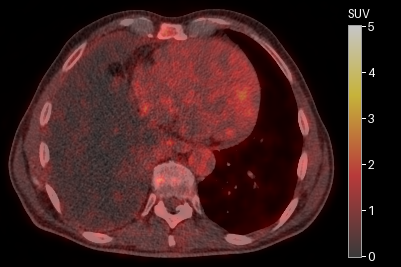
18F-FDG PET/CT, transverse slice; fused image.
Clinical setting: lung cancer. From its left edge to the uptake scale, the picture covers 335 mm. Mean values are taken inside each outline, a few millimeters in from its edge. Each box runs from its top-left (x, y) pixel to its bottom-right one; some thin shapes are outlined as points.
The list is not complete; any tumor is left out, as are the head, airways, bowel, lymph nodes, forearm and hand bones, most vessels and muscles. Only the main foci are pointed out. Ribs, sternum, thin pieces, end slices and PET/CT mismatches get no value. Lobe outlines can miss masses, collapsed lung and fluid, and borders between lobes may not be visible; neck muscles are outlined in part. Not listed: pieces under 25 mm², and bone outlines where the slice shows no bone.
Thoracic level.
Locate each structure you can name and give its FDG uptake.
| Structure | Location | Uptake |
|---|---|---|
| lower lobe of the left lung | (198, 107) to (300, 233) | mean SUV 0.5 |
| upper lobe of the left lung | outline (227, 30) (250, 37) (267, 51) (287, 79) (296, 107) (277, 106) (260, 112) (261, 85) (257, 68) | mean SUV 0.3 |
| heart muscle | outline (226, 48) (237, 48) (250, 57) (260, 83) (256, 118) (243, 135) (234, 139) (220, 139) (214, 133) (233, 130) (249, 109) (251, 74) (239, 56) (221, 58) (191, 97) (191, 104) (186, 98) (189, 83) (204, 63) | mean SUV 1.1 |
| left atrium | (178, 108) to (213, 136) | mean SUV 0.8 |
| right atrium | (131, 65) to (185, 122) | mean SUV 1.1 |
| left ventricle | (191, 56) to (251, 132) | mean SUV 1.3 |
| right ventricle | (155, 39) to (226, 93) | mean SUV 1.1 |
| aorta | (189, 148) to (216, 176) | mean SUV 1.4 |
| left paraspinal muscles | (177, 222) to (220, 247) | mean SUV 0.7 |
| right paraspinal muscles | (127, 219) to (166, 244) | mean SUV 0.6 |
| sternum | (156, 24) to (186, 39) | - |
| vertebrae (parts of three levels) | (154, 162) to (193, 184) and (155, 202) to (165, 210) and (177, 204) to (191, 210) and (155, 210) to (191, 227) and (169, 236) to (174, 244) | - |
| right ribs | (63, 45) to (83, 70) and (40, 103) to (49, 126) and (40, 143) to (48, 167) and (47, 185) to (60, 213) and (142, 194) to (155, 215) and (82, 232) to (111, 243) | - |
| left ribs | (261, 43) to (291, 82) and (298, 111) to (307, 135) and (297, 154) to (307, 179) and (192, 195) to (199, 211) and (272, 199) to (296, 230) and (224, 234) to (251, 244) | - |